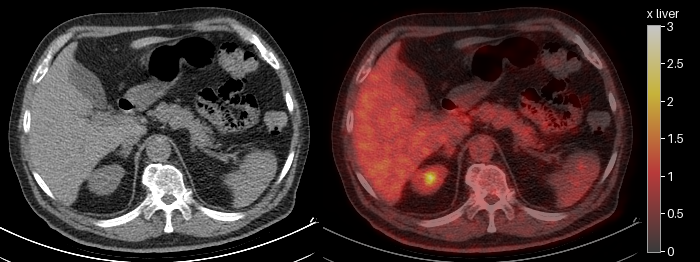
[18F]FDG PET/CT, axial slice; left: CT; right: fused PET/CT.
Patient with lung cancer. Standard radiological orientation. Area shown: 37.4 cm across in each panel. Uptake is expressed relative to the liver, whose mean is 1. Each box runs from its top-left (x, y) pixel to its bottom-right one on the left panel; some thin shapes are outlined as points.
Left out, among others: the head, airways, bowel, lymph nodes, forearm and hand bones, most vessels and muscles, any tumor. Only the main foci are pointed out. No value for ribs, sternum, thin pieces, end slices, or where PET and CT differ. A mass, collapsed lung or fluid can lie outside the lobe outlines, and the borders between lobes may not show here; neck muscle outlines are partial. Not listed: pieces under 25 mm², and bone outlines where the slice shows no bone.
Abdomen.
Right adrenal gland at (116, 146) to (132, 158). Gallbladder (70, 64) to (105, 106): mean uptake 0.5 times the liver's. The right kidney is at (89, 164) to (124, 194), mean uptake 1.4 times the liver's. Liver (30, 43) to (147, 204) and (130, 38) to (152, 48): mean uptake on this slice 1.1 times the whole liver's mean. The pancreas is at (153, 102) to (211, 145), mean uptake 0.8 times the liver's. The spleen is at (224, 150) to (276, 207), mean uptake 0.6 times the liver's. Stomach, (126, 36) to (215, 106), mean uptake 0.2 times the liver's. The aorta is at (147, 137) to (170, 161), mean uptake 0.7 times the liver's. Inferior vena cava at (121, 132) to (139, 147). Portal and splenic vein at (92, 112) to (132, 124) and (195, 143) to (232, 162). Left deep back muscles (173, 214) to (219, 235): mean uptake 0.4 times the liver's. Right deep back muscles, (116, 214) to (163, 237), mean uptake 0.5 times the liver's. Vertebrae (parts of two levels), (143, 164) to (190, 219) and (165, 211) to (172, 232), mean uptake 0.7 times the liver's. Right ribs: (33, 72) to (43, 82) and (24, 111) to (29, 132) and (34, 173) to (52, 197) and outline (148, 197) (147, 206) (129, 220) (109, 226) (99, 224) (102, 221) (119, 218) (138, 209). The left ribs are at (269, 58) to (277, 65) and (286, 94) to (292, 110) and (279, 154) to (292, 180) and outline (188, 193) (188, 196) (202, 208) (219, 213) (238, 214) (240, 217) (234, 220) (211, 217) (185, 199).
Increased uptake in or close to the right kidney lies at (104, 174) to (110, 181); peak uptake 2.6 times the liver's mean.